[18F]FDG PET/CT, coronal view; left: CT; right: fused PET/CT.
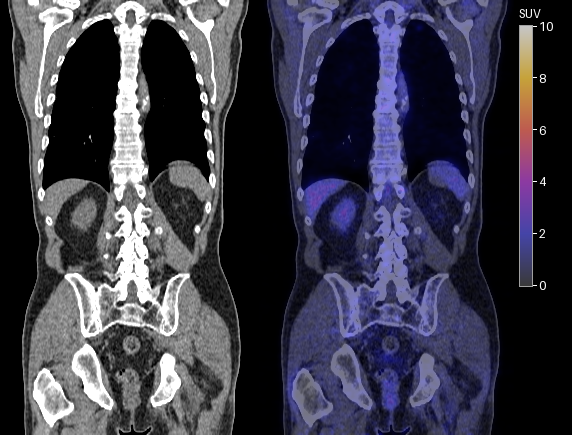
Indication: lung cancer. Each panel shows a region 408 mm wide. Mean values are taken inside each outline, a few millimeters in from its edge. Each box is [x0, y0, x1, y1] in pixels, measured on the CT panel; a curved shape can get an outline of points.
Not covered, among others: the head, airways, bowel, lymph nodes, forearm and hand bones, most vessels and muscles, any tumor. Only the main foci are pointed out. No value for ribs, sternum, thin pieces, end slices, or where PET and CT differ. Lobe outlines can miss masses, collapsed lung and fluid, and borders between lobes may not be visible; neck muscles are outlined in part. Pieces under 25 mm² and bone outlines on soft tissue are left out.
The plane lies in the back part of the trunk.
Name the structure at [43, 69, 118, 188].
Right lower lobe, SUVmean 0.4, well below the liver.
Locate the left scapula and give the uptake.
Outline 188,4 190,4 192,16 198,21 212,19 209,42 215,84 214,102 211,100 213,82 209,43 201,30 194,25 194,22 188,16 and [216, 0, 228, 6]; SUVmean 0.9.
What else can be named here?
Right deep back muscles: [111, 0, 120, 3]
Right ilium: [64, 272, 98, 336]; SUVmean 1.1
Left gluteus maximus: [200, 311, 229, 381] and [196, 392, 223, 434]; SUVmean 0.7
Right clavicle: [52, 0, 78, 8]; SUVmean 0.8
Right scapula: outline 51,4 72,9 72,16 71,20 65,21 55,29 47,41 39,84 42,115 36,115 35,96 43,50 44,25 39,15; SUVmean 1.0
Left ribs: [151, 13, 173, 21] and [141, 28, 145, 35] and [179, 30, 187, 40] and [190, 52, 196, 63] and [196, 73, 201, 83] and [200, 94, 206, 104] and [202, 111, 208, 123] and [205, 129, 210, 143] and [207, 150, 213, 162] and [144, 169, 146, 173] and [209, 174, 214, 186] and [205, 202, 210, 213] and [195, 225, 199, 231]
Right kidney: [72, 199, 96, 230]; SUVmean 2.1, similar to the liver
Right hip bone: [72, 343, 112, 410]; SUVmean 0.7
Left gluteus medius: [179, 281, 201, 344]; SUVmean 0.7
Right upper lobe: [57, 21, 118, 95]; SUVmean 0.4, well below the liver
Left upper lobe: [141, 21, 194, 76]; SUVmean 0.4, well below the liver
Right femur: [33, 367, 72, 426]; SUVmean 0.5
Left clavicle: [179, 0, 197, 5]
Spleen: [169, 161, 208, 200]; SUVmean 1.7, below the liver
Right gluteus minimus: [57, 358, 65, 365]
Left lower lobe: [141, 62, 208, 179]; SUVmean 0.4, well below the liver
Right psoas: [109, 202, 112, 211]
Left hip bone: [150, 352, 179, 406]; SUVmean 0.8
Right humerus: [28, 0, 38, 6]
Right ribs: outline 105,13 110,13 111,16 94,21 86,27 82,27 82,24 85,21 93,19 98,15 104,15 and [114, 26, 118, 33] and [66, 37, 74, 48] and [57, 56, 63, 66] and [50, 75, 56, 85] and [47, 94, 53, 106] and [43, 116, 50, 126] and [42, 135, 47, 147] and [38, 159, 42, 171] and [38, 187, 42, 200] and [45, 216, 51, 224]
Liver: [45, 178, 87, 220]; SUVmean 2.3
Left ilium: [161, 272, 189, 335]; SUVmean 1.1
Right gluteus medius: [31, 279, 77, 372]; SUVmean 0.8
Aorta: [138, 73, 148, 115]
Vertebrae (parts of 17 levels): [116, 2, 145, 12] and [113, 11, 124, 21] and [134, 13, 148, 27] and [120, 26, 140, 42] and [121, 43, 138, 57] and [121, 56, 137, 70] and [118, 71, 136, 85] and [117, 84, 135, 98] and [115, 99, 137, 113] and [114, 114, 138, 128] and [114, 129, 140, 145] and [111, 146, 142, 162] and [111, 165, 142, 183] and [135, 184, 145, 198] and [114, 186, 124, 200] and [134, 202, 150, 233] and [115, 206, 130, 235] and outline 123,223 127,238 133,231 137,236 140,236 141,223 145,223 149,233 141,236 140,254 137,252 134,241 132,250 127,258 125,236 114,235 and [155, 227, 160, 233] and [106, 232, 110, 237] and [116, 244, 147, 276] and [104, 253, 107, 258] and outline 121,262 124,275 134,274 136,277 142,275 145,264 147,276 143,277 145,280 141,288 138,288 133,278 129,278 124,286 119,276 111,280 105,275 104,272 115,274; SUVmean 1.6
Left deep back muscles: [139, 0, 148, 5] and [152, 240, 154, 245]
Sacrum: [95, 283, 162, 331]; SUVmean 1.1